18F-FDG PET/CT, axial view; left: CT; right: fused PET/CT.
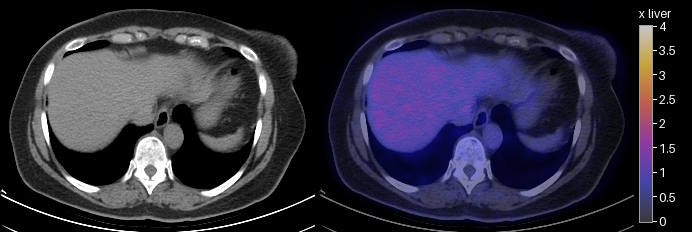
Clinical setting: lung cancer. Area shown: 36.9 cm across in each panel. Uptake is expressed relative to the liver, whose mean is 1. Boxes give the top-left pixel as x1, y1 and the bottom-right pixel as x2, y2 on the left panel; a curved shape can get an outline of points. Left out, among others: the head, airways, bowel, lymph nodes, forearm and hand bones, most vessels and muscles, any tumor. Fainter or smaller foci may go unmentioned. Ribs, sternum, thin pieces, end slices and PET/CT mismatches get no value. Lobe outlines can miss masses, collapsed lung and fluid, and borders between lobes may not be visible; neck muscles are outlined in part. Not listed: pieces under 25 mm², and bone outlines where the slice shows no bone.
Level of the lung bases and upper abdomen.
[{"structure": "liver", "location": "x1=48 y1=50 x2=212 y2=148", "uptake": "mean uptake on this slice 1.0 times the whole liver's mean"}, {"structure": "left lower lobe", "location": "x1=172 y1=105 x2=252 y2=187", "uptake": "mean uptake 0.3 times the liver's"}, {"structure": "right lower lobe", "location": "x1=49 y1=124 x2=152 y2=185", "uptake": "mean uptake 0.4 times the liver's"}, {"structure": "right middle lobe", "location": "x1=78 y1=41 x2=103 y2=49"}, {"structure": "left upper lobe", "location": "x1=227 y1=49 x2=234 y2=53"}, {"structure": "spleen", "location": "x1=204 y1=128 x2=241 y2=149"}, {"structure": "stomach", "location": "outline 235,71 239,74 239,84 222,105 216,121 208,126 200,125 199,109 214,99 224,78"}, {"structure": "aorta", "location": "x1=163 y1=123 x2=184 y2=149", "uptake": "mean uptake 0.7 times the liver's"}, {"structure": "inferior vena cava", "location": "x1=127 y1=99 x2=154 y2=125", "uptake": "mean uptake 0.9 times the liver's"}, {"structure": "left deep back muscles", "location": "x1=154 y1=185 x2=193 y2=207", "uptake": "mean uptake 0.4 times the liver's"}, {"structure": "right deep back muscles", "location": "x1=103 y1=182 x2=144 y2=204", "uptake": "mean uptake 0.3 times the liver's"}, {"structure": "vertebrae (parts of two levels)", "location": "x1=135 y1=137 x2=166 y2=178 and x1=141 y1=178 x2=163 y2=192", "uptake": "mean uptake 0.7 times the liver's"}, {"structure": "right ribs", "location": "x1=65 y1=41 x2=77 y2=51 and x1=44 y1=65 x2=53 y2=84 and x1=42 y1=114 x2=49 y2=145 and x1=125 y1=161 x2=135 y2=178 and x1=68 y1=178 x2=98 y2=192"}, {"structure": "left ribs", "location": "x1=247 y1=54 x2=257 y2=61 and x1=259 y1=76 x2=265 y2=96 and x1=253 y1=121 x2=260 y2=145 and x1=166 y1=161 x2=171 y2=177 and outline 237,173 240,173 238,178 217,194 212,196 201,194 202,192 211,191 222,185"}]